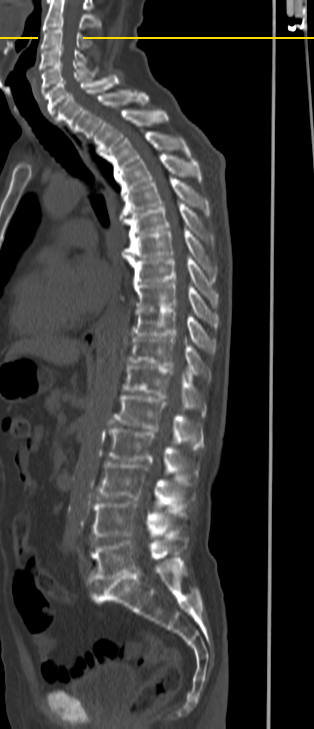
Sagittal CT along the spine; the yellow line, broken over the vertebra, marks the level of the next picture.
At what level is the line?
The slice is at C3.
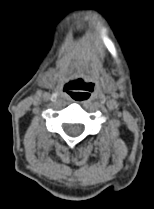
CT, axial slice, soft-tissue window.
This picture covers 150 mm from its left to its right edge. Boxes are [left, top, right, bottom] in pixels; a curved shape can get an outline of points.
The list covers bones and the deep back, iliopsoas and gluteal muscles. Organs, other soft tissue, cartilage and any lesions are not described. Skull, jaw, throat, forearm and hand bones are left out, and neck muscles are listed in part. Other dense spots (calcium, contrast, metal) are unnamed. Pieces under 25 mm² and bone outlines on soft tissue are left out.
Structures:
C3 vertebra: [42, 104, 105, 147]